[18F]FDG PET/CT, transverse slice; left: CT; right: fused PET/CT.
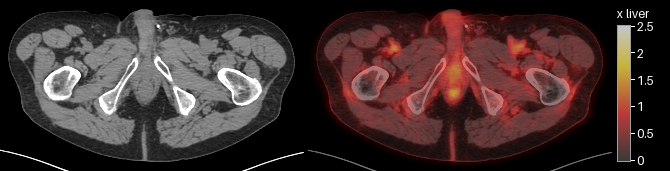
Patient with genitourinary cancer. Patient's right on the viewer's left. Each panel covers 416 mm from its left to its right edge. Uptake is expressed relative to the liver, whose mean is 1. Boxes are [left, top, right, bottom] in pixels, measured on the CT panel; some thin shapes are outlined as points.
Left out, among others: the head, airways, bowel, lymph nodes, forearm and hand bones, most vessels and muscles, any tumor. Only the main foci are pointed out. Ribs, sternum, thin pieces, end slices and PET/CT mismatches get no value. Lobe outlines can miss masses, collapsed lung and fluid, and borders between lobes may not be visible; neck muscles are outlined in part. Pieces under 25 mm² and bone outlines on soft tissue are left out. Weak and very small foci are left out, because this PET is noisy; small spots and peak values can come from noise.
The slice passes through the pelvis.
Anatomy and uptake:
- Left gluteus maximus: [160, 108, 255, 145]; mean uptake 0.3 times the liver's
- Right gluteus maximus: [43, 100, 131, 142]; mean uptake 0.3 times the liver's
- Left iliopsoas: [219, 55, 233, 65]; mean uptake 0.4 times the liver's
- Right iliopsoas: [69, 61, 78, 65]
- Left inferior pubic (ischiopubic) ramus and ischium: outline 155,55 158,55 168,67 172,83 194,97 194,104 186,115 181,113 172,84 165,79 155,65 153,61; mean uptake 0.5 times the liver's
- Right inferior pubic (ischiopubic) ramus and ischium: outline 135,58 138,60 137,66 120,89 115,109 111,114 105,113 98,98 118,84 128,65; mean uptake 0.4 times the liver's
- Left femur: [218, 67, 260, 105]; mean uptake 0.2 times the liver's
- Right femur: [44, 66, 80, 99]; mean uptake 0.3 times the liver's